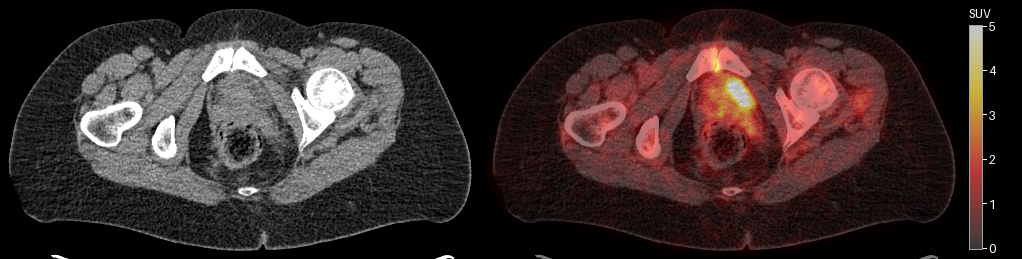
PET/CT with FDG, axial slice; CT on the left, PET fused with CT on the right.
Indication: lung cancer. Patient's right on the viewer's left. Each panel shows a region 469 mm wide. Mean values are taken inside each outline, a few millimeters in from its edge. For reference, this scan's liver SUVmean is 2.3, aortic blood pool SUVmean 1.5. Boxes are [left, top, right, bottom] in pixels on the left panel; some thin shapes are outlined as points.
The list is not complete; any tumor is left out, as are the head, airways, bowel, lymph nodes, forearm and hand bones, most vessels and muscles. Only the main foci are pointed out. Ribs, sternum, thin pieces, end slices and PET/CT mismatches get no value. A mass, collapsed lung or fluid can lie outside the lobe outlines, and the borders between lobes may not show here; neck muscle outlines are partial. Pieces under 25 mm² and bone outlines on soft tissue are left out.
The slice passes through the pelvis.
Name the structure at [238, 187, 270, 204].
Coccyx or lowest sacrum.
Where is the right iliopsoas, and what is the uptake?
At [124, 75, 149, 97]; SUVmean about 1.0.
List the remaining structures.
Right gluteus maximus: [85, 148, 220, 203]; SUVmean about 0.6
Right pubic bone: [202, 48, 232, 81]; SUVmean about 1.8
Left gluteus medius: [366, 108, 389, 131] and [390, 92, 395, 101]
Right femur: [81, 101, 141, 146]; SUVmean about 0.9
Left pubic bone: [233, 47, 266, 77]; SUVmean about 1.4
Left gluteus maximus: outline 384,127 392,130 391,143 371,163 301,200 284,201 278,197 279,187 322,153; SUVmean about 0.7
Left femoral artery: [307, 47, 314, 55]
Left femur: [306, 68, 354, 111]; SUVmean about 1.4
Urinary bladder: [219, 73, 268, 103]; peak over SUV 5, where the scale ends
Left gluteus minimus: [361, 102, 366, 109]
Right ischium: [152, 116, 175, 158]; SUVmean about 1.5
Left iliopsoas: [315, 47, 348, 67]; SUVmean about 0.7
Left hip bone around the acetabulum: [292, 88, 334, 149]; SUVmean about 1.6
On PET there is increased uptake at [243, 80, 267, 107], in or next to the urinary bladder (peak over SUV 5, where the scale ends).